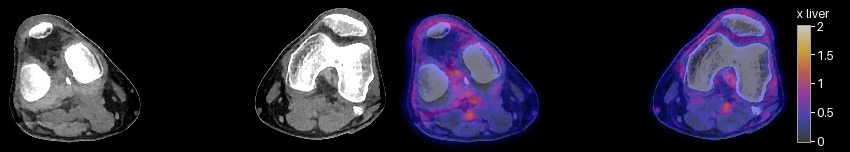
[18F]FDG PET/CT, transverse slice; CT on the left, PET fused with CT on the right.
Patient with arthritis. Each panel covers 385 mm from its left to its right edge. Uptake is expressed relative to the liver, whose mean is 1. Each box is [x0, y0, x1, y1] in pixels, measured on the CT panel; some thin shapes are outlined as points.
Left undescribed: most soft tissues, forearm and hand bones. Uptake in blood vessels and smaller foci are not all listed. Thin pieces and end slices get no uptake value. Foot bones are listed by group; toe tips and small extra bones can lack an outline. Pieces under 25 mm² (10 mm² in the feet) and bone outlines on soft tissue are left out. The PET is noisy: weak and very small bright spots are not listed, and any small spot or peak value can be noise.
Level of the knees.
Left femur, [287, 33, 374, 103], mean uptake 0.1 times the liver's. The right femur is at [63, 42, 101, 84] and [22, 62, 51, 101], mean uptake 0.1 times the liver's. The left patella is at [324, 13, 366, 34], mean uptake 0.1 times the liver's. The right patella is at [28, 21, 51, 37]. Right tibia: [62, 78, 71, 86].